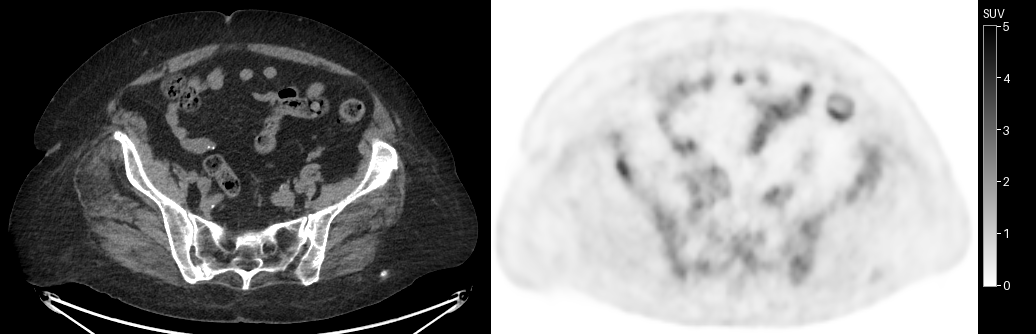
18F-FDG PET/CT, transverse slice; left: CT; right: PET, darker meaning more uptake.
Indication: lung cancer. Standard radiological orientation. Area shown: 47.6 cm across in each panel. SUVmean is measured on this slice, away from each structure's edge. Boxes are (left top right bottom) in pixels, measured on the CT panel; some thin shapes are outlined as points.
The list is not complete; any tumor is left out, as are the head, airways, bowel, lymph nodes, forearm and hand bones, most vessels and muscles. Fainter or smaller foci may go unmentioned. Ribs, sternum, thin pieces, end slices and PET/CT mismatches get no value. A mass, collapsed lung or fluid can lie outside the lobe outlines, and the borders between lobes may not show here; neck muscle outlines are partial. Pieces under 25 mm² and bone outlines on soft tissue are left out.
Pelvis.
| Structure | Location | Uptake |
|---|---|---|
| right iliac artery | (188 172 196 181) | - |
| left iliac vein | (276 191 295 206) | - |
| right iliac vein | (197 178 209 192) | - |
| left deep back muscles | (255 274 278 287) | SUVmean about 0.8 |
| right deep back muscles | (215 273 239 289) | SUVmean about 0.7 |
| left gluteus maximus | (327 236 377 274) | SUVmean about 0.7 |
| right gluteus maximus | (95 222 177 282) | SUVmean about 0.7 |
| left gluteus medius | (328 176 401 248) | SUVmean about 0.6 |
| right gluteus medius | outline 96,155 102,158 115,189 157,218 165,235 163,242 153,239 131,222 99,218 89,212 83,188 84,170 87,161 | SUVmean about 0.6 |
| right gluteus minimus | outline 110,144 115,145 119,152 126,178 151,202 151,207 123,191 115,182 104,152 | SUVmean about 0.5 |
| left iliacus | outline 363,148 370,156 370,166 361,185 327,206 316,207 315,201 323,187 351,173 | SUVmean about 0.5 |
| left psoas | (296 164 321 196) | SUVmean about 0.7 |
| right iliopsoas | (136 140 190 202) | SUVmean about 0.6 |
| left ilium | outline 375,139 394,150 396,167 384,184 350,202 333,217 318,278 304,284 296,270 310,245 304,235 307,218 340,201 361,184 371,164 | SUVmean about 1.8 |
| right ilium | outline 117,131 124,133 133,145 149,180 189,215 192,243 188,253 202,279 190,283 182,275 172,255 159,206 136,188 127,176 123,149 114,137 | SUVmean about 1.8 |
| sacrum | (191 216 305 288) | SUVmean about 1.1 |